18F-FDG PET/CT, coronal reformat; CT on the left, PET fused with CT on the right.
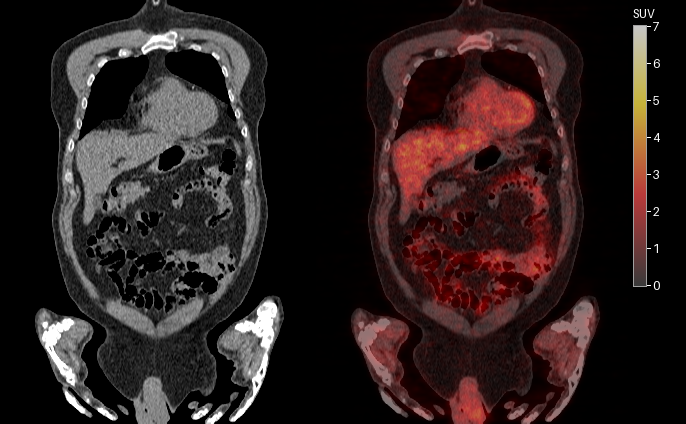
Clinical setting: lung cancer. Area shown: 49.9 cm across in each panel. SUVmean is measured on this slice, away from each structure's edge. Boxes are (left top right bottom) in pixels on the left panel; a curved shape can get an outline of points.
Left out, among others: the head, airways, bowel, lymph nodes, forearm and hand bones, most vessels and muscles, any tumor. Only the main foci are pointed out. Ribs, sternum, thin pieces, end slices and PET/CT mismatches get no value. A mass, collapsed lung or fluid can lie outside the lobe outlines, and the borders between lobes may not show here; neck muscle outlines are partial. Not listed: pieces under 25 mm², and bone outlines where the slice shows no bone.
The plane lies in the front part of the trunk.
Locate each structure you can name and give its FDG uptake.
[{"structure": "gallbladder", "location": "(92 195 101 207)", "uptake": "mean SUV 1.3, below the liver"}, {"structure": "liver", "location": "(76 131 176 224)", "uptake": "mean SUV 2.4"}, {"structure": "middle lobe of the right lung", "location": "(80 88 132 136)", "uptake": "mean SUV 0.5, well below the liver"}, {"structure": "upper lobe of the left lung", "location": "(165 51 228 102) and (228 107 234 119)", "uptake": "mean SUV 0.3, well below the liver"}, {"structure": "upper lobe of the right lung", "location": "(92 56 147 89)", "uptake": "mean SUV 0.4, well below the liver"}, {"structure": "stomach with its contents", "location": "(147 141 207 172)", "uptake": "mean SUV 0.4, well below the liver"}, {"structure": "heart muscle", "location": "(180 92 217 130)", "uptake": "mean SUV 2.3, similar to the liver"}, {"structure": "left ventricle", "location": "(190 98 212 125)", "uptake": "mean SUV 2.3, similar to the liver"}, {"structure": "right ventricle", "location": "(143 79 199 134)", "uptake": "mean SUV 1.8, below the liver"}, {"structure": "sternum", "location": "(141 34 174 53)"}, {"structure": "right ribs", "location": "(119 51 121 55) and (98 60 107 67) and (87 75 93 85) and (82 98 86 108) and (77 120 81 128) and (68 139 73 149) and (65 173 67 177)"}, {"structure": "left ribs", "location": "(190 45 199 52) and (212 53 217 59) and (221 68 227 76) and (228 90 232 100) and (235 111 239 117) and (241 128 246 136) and (247 156 251 166)"}]